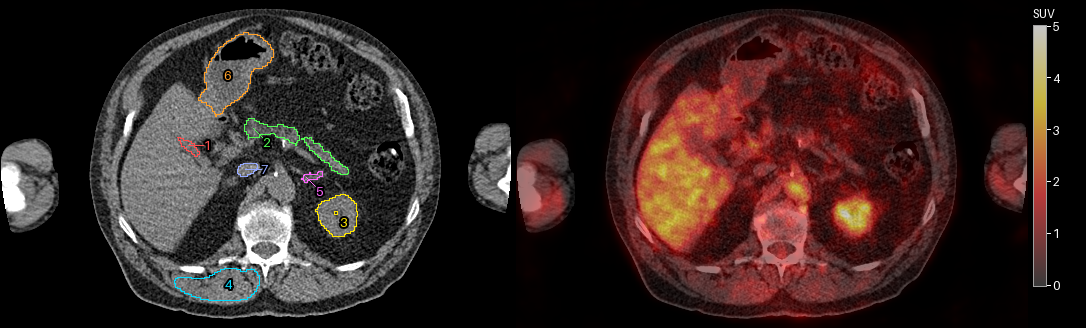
FDG PET/CT, axial view; CT on the left, PET fused with CT on the right.
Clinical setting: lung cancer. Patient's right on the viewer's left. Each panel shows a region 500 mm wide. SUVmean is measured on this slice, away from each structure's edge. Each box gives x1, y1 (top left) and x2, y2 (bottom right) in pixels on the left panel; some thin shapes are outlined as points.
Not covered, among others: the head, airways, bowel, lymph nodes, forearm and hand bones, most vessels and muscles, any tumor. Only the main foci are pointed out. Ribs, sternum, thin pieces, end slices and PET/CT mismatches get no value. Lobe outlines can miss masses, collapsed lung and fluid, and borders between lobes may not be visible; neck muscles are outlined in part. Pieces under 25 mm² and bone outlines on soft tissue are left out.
Abdominal level.
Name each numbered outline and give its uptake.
1: gallbladder
2: pancreas, SUVmean about 1.3, below the liver
3: left kidney, SUVmean about 3.3, above the liver
4: right deep back muscles, SUVmean about 1.0
5: left adrenal gland
6: stomach, SUVmean about 0.9, well below the liver
7: inferior vena cava
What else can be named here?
Right adrenal gland: x1=226 y1=177 x2=237 y2=185
Liver: x1=121 y1=83 x2=220 y2=251; SUVmean about 2.5
Aorta: x1=268 y1=174 x2=294 y2=200; SUVmean about 2.6, similar to the liver
Portal and splenic vein: x1=221 y1=141 x2=242 y2=157 and x1=286 y1=141 x2=314 y2=162
Left deep back muscles: x1=271 y1=266 x2=348 y2=299; SUVmean about 0.8
Right psoas: x1=232 y1=238 x2=237 y2=245
Left humerus: x1=499 y1=168 x2=511 y2=192
Vertebra: x1=238 y1=211 x2=299 y2=280; SUVmean about 1.3
Right ribs: x1=124 y1=118 x2=131 y2=133 and x1=118 y1=215 x2=136 y2=242 and x1=180 y1=266 x2=202 y2=271
Left ribs: x1=406 y1=112 x2=413 y2=134 and x1=408 y1=198 x2=417 y2=222 and x1=338 y1=261 x2=364 y2=270
Increased uptake in or close to the left kidney lies at x1=324 y1=209 x2=337 y2=221; peak over SUV 5, where the scale ends.